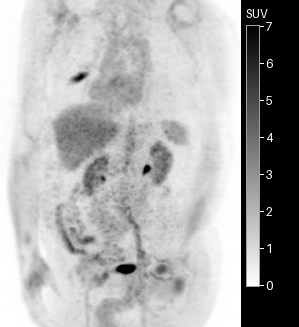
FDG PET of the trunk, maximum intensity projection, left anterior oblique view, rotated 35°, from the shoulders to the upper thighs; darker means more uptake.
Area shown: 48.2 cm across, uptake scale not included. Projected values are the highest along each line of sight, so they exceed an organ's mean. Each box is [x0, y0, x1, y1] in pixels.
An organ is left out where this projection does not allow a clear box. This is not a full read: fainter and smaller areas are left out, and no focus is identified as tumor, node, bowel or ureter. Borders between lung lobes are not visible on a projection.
Visible uptake, head to foot:
Heart: [83, 70, 145, 114]; peak SUV 3.8 in this picture
Liver: [51, 104, 125, 183]; projected value about SUV 3.1
Spleen: [150, 119, 188, 149]; projected value about SUV 2.1
Left kidney: [144, 139, 175, 191]; peak over SUV 7, where the scale ends
Right kidney: [78, 152, 111, 200]; peak SUV 6.3 in this picture
Urinary bladder: [110, 263, 139, 278]; peak over SUV 7, where the scale ends
There is a focus of increased uptake in the right lung field, in or next to the right middle lobe (peak over SUV 7, where the scale ends), at [71, 71, 88, 83]. There is a focus of increased uptake in or next to an elbow, forearm or hand (peak SUV 4.8 in this picture), at [156, 265, 166, 273].
Further areas of uptake project over the abdomen or pelvis at [63, 235, 75, 252] and [81, 236, 94, 243]; brightest of these: peak SUV 5.3 in this picture.